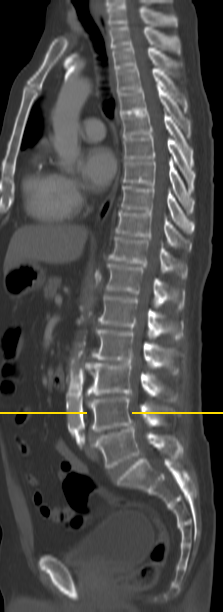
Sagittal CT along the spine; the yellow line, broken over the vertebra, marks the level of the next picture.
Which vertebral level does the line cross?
The slice is at L4.
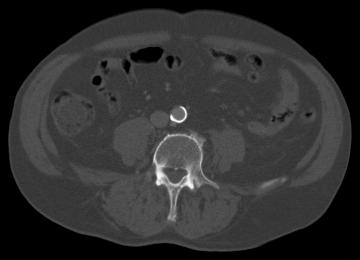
Axial CT, bone window.
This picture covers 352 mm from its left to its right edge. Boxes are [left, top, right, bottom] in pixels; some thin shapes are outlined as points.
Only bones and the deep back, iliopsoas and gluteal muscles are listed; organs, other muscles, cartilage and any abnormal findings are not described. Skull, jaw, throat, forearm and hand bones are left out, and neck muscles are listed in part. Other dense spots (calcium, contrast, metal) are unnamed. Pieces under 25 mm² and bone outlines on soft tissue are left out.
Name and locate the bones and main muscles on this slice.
L4 vertebra at [153, 133, 218, 220]. The left ilium is at [253, 176, 286, 192]. Left deep back muscles: [179, 190, 236, 235]. Right deep back muscles at [107, 183, 167, 232]. The left psoas is at [211, 129, 243, 169]. Right psoas at [116, 118, 152, 163].